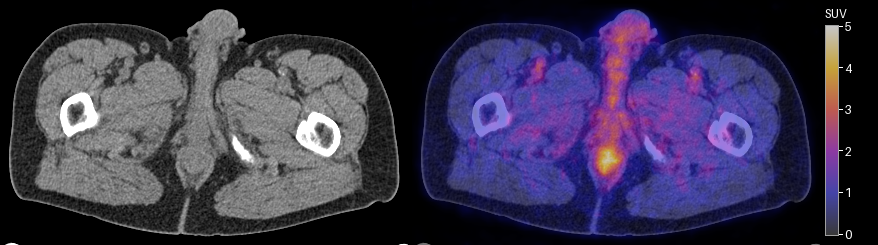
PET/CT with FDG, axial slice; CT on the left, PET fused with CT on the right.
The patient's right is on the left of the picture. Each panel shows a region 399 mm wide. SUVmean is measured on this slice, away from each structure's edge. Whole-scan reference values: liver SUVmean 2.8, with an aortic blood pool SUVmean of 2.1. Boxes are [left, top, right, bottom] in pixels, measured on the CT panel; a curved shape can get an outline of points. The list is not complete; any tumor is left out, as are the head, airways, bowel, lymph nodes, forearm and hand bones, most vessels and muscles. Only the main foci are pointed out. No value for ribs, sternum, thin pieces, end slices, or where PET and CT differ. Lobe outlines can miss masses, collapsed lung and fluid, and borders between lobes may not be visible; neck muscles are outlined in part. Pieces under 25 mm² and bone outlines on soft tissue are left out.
The slice passes through the pelvis.
On this slice:
Left gluteus maximus: [217, 166, 355, 216]; SUVmean 0.8
Right gluteus maximus: [47, 150, 160, 202]; SUVmean 0.8
Left inferior pubic (ischiopubic) ramus and ischium: [231, 135, 252, 162]
Left femur: [296, 112, 340, 156]; SUVmean 1.2
Right femur: [60, 92, 100, 136]; SUVmean 1.1
There is increased uptake outside the named organs at [190, 151, 203, 165] (peak SUV 4.7 in this picture).